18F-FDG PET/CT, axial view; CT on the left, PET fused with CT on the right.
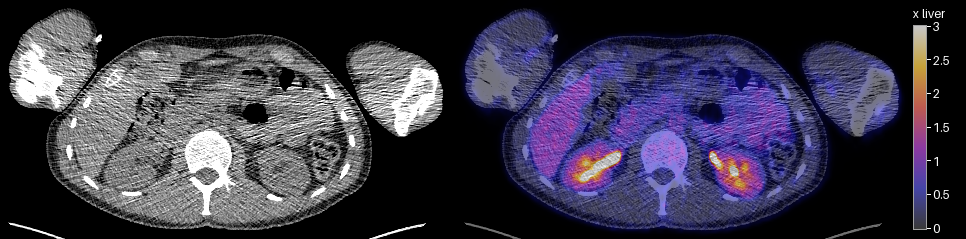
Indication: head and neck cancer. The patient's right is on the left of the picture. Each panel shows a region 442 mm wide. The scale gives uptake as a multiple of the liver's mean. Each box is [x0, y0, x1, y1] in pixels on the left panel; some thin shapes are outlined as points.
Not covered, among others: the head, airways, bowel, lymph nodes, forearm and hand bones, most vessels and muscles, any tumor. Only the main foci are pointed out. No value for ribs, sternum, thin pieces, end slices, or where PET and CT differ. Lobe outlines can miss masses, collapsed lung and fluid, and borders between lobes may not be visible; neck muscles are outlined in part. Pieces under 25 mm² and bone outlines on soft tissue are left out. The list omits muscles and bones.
Abdomen.
Anatomy and uptake:
- Gallbladder: [140, 72, 153, 91]
- Left kidney: [259, 148, 308, 194]; mean uptake 1.4 times the liver's
- Right kidney: [104, 145, 155, 189]; mean uptake 1.8 times the liver's
- Liver: outline 145,66 178,70 179,80 159,83 149,72 141,73 139,88 143,91 135,98 135,114 126,135 109,153 96,177 88,177 74,154 77,122 91,101 133,70 144,70 and [196, 59, 232, 71]; here 1.0 times the whole liver's mean
- Pancreas: [185, 93, 224, 114]; mean uptake 0.8 times the liver's
- Stomach: [205, 66, 270, 98]; mean uptake 0.4 times the liver's
- Aorta: [213, 115, 227, 128]
- Inferior vena cava: [174, 118, 192, 132]
Increased uptake in or close to the left kidney lies at [253, 151, 266, 169], [272, 161, 288, 187] and [286, 164, 291, 171]; brightest of these: peak above 3 times the liver's mean, the top of the scale. Increased uptake in or close to the right kidney lies at [118, 151, 164, 182]; peak above 3 times the liver's mean, the top of the scale.